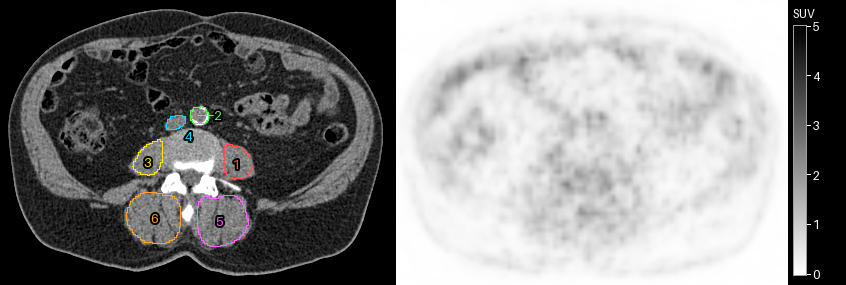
FDG PET/CT, axial view; left: CT; right: PET, darker meaning more uptake.
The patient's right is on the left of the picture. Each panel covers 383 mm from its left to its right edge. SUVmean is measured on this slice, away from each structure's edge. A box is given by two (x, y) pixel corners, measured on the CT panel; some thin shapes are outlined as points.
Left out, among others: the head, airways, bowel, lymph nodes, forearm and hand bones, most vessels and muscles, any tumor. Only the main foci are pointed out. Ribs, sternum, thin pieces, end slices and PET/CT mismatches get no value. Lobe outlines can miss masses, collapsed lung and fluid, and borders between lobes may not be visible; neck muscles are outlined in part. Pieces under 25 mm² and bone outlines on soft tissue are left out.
Abdomen.
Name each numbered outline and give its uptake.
1: left psoas, SUVmean 0.8
2: aorta, SUVmean 1.2
3: right psoas, SUVmean 1.0
4: inferior vena cava, SUVmean 1.3
5: left deep back muscles, SUVmean 0.9
6: right deep back muscles, SUVmean 0.9
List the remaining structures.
Vertebrae (parts of two levels): outline (209, 159) (212, 166) (208, 175) (214, 178) (216, 195) (212, 195) (209, 187) (201, 182) (205, 172) (194, 168) (175, 168) (173, 165) (177, 161) (203, 163) and (161, 172)-(179, 192) and (170, 181)-(185, 192) and (223, 181)-(239, 189) and (195, 184)-(208, 192) and (183, 206)-(191, 219)